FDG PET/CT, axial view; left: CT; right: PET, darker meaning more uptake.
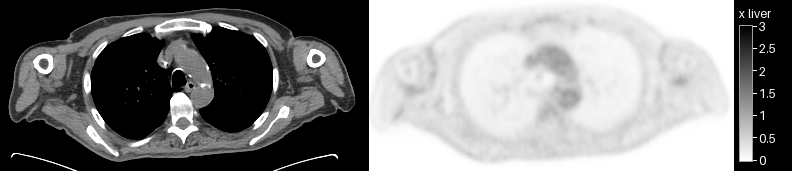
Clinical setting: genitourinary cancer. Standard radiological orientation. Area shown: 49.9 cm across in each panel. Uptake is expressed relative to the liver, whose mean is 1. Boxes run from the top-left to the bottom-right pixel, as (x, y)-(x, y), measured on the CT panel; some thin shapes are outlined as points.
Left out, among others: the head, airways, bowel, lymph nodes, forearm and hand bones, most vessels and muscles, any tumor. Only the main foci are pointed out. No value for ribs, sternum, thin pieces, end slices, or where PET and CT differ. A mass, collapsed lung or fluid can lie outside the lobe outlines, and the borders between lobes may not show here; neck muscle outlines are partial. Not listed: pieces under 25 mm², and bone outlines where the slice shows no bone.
Thoracic level.
[{"structure": "left lower lobe", "location": "(199, 107)-(259, 131)", "uptake": "mean uptake 0.2 times the liver's"}, {"structure": "right lower lobe", "location": "(113, 115)-(165, 137)", "uptake": "mean uptake 0.2 times the liver's"}, {"structure": "left upper lobe", "location": "(194, 29)-(271, 111)", "uptake": "mean uptake 0.1 times the liver's"}, {"structure": "right upper lobe", "location": "(91, 34)-(179, 128)", "uptake": "mean uptake 0.2 times the liver's"}, {"structure": "aorta", "location": "(177, 49)-(213, 106)", "uptake": "mean uptake 0.9 times the liver's"}, {"structure": "left deep back muscles", "location": "(188, 132)-(211, 146)", "uptake": "mean uptake 0.5 times the liver's"}, {"structure": "right deep back muscles", "location": "(156, 134)-(180, 148)", "uptake": "mean uptake 0.5 times the liver's"}, {"structure": "left humerus", "location": "(307, 49)-(325, 66)", "uptake": "mean uptake 0.3 times the liver's"}, {"structure": "right humerus", "location": "(33, 54)-(52, 73)", "uptake": "mean uptake 0.3 times the liver's"}, {"structure": "left scapula", "location": "outline (283, 106) (288, 107) (289, 110) (287, 115) (278, 118) (262, 136) (251, 144) (251, 140) (267, 129)"}, {"structure": "right scapula", "location": "outline (89, 125) (93, 127) (110, 148) (117, 152) (117, 155) (95, 141) (88, 134) (87, 128)"}, {"structure": "sternum", "location": "(157, 18)-(200, 32)"}, {"structure": "vertebra", "location": "(171, 97)-(192, 123) and outline (191, 125) (198, 129) (192, 130) (185, 136) (183, 142) (177, 133) (168, 131) (171, 127) (184, 130)", "uptake": "mean uptake 0.7 times the liver's"}, {"structure": "right ribs", "location": "(123, 28)-(142, 36) and (93, 42)-(105, 58) and (85, 74)-(90, 92) and (92, 109)-(103, 128) and (134, 138)-(150, 144)"}, {"structure": "left ribs", "location": "(219, 22)-(237, 29) and (253, 33)-(267, 45) and (273, 69)-(278, 92) and (253, 112)-(267, 129)"}]